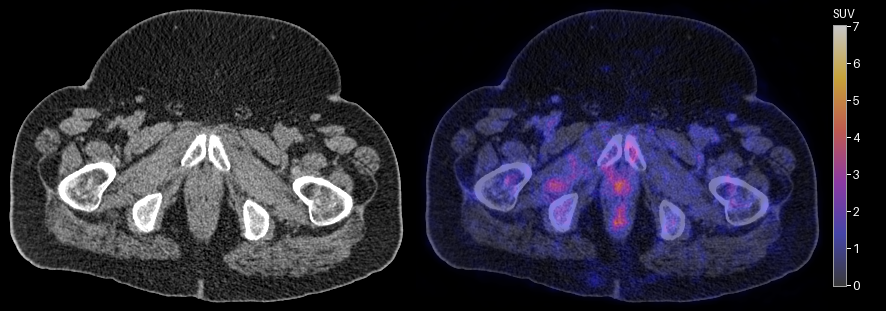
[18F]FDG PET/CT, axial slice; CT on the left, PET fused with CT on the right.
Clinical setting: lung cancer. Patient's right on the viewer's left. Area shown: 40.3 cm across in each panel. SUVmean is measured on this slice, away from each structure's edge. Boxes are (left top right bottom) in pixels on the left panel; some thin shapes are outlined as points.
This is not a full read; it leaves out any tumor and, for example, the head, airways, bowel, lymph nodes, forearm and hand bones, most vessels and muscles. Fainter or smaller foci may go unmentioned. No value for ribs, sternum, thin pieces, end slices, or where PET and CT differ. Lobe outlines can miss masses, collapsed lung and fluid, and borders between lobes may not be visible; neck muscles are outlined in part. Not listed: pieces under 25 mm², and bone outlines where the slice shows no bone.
The slice passes through the pelvis.
[{"structure": "left femoral vein", "location": "(279 130 284 137)"}, {"structure": "left gluteus maximus", "location": "(228 223 359 276)", "uptake": "SUVmean about 0.5"}, {"structure": "right gluteus maximus", "location": "(49 209 176 259)", "uptake": "SUVmean about 0.5"}, {"structure": "left iliopsoas", "location": "(303 153 324 171)", "uptake": "SUVmean about 0.8"}, {"structure": "right iliopsoas", "location": "(88 141 107 157)", "uptake": "SUVmean about 0.9"}, {"structure": "left ischium", "location": "(243 200 268 239)", "uptake": "SUVmean about 1.4"}, {"structure": "left pubic body", "location": "(208 133 228 172)", "uptake": "SUVmean about 2.4"}, {"structure": "right ischium", "location": "(132 193 161 231)", "uptake": "SUVmean about 1.7"}, {"structure": "right pubic body", "location": "(182 135 205 169)", "uptake": "SUVmean about 1.7"}, {"structure": "left femur", "location": "(293 175 351 225)", "uptake": "SUVmean about 1.2"}, {"structure": "right femur", "location": "(58 161 115 210)", "uptake": "SUVmean about 1.2"}]